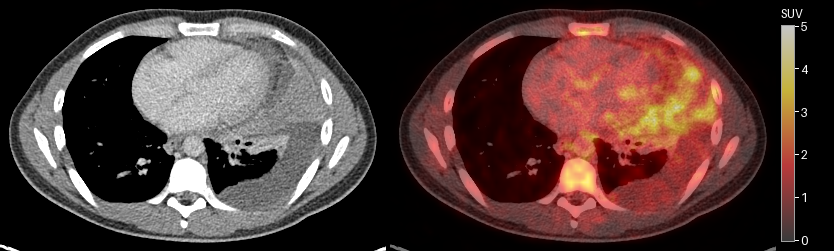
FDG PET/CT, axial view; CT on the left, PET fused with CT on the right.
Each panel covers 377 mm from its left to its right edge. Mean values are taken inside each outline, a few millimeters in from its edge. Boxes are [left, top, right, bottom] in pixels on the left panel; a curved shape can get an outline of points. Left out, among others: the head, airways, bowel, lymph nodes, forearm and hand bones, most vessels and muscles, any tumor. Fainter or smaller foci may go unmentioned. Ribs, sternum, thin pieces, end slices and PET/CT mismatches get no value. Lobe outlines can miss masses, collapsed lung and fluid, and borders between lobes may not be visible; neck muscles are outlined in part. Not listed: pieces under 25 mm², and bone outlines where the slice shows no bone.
The slice passes through the chest.
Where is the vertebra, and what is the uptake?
At [170, 160, 205, 192] and [168, 201, 204, 216]; SUVmean 2.9.
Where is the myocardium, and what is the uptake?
Outline 242,49 259,53 269,63 269,91 249,117 225,123 220,116 241,109 259,88 260,69 253,60 236,60 212,79 185,84 196,70 226,53; SUVmean 1.8.
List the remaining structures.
Right lower lobe: [63, 107, 173, 202]; SUVmean 0.6
Left scapula: [329, 137, 348, 166]
Left lower lobe: [205, 140, 277, 192]; SUVmean 1.0
Left atrium: [163, 95, 218, 131]; SUVmean 1.6
Left ribs: [273, 30, 293, 45] and [322, 81, 330, 103] and [322, 120, 330, 143] and [288, 161, 316, 203] and [204, 188, 225, 209]
Right atrium: [131, 58, 181, 120]; SUVmean 1.2
Right scapula: [34, 129, 55, 166]
Right ribs: [83, 32, 119, 59] and [54, 92, 62, 111] and [56, 127, 64, 149] and [71, 170, 96, 206] and [150, 187, 169, 203]
Left deep back muscles: [190, 210, 235, 231]; SUVmean 1.0
Right middle lobe: [62, 36, 165, 126]; SUVmean 0.4
Right deep back muscles: [139, 207, 179, 229]; SUVmean 0.9
Right ventricle: [156, 38, 241, 85]; SUVmean 1.4
Aorta: [183, 136, 204, 155]; SUVmean 1.9
Sternum: [179, 23, 218, 35]
Left ventricle: [186, 60, 259, 115]; SUVmean 1.8
An area of increased uptake lies in the chest, left of the midline, next to the myocardium, covering [237, 89, 301, 135]; peak SUV 4.5 in this picture. A focus of increased uptake lies in the chest, left of the midline, at [293, 67, 309, 82]; peak SUV 4.0 in this picture. A focus of increased uptake lies in the chest, left of the midline, next to a left rib, at [301, 92, 324, 120]; peak SUV 3.7 in this picture.